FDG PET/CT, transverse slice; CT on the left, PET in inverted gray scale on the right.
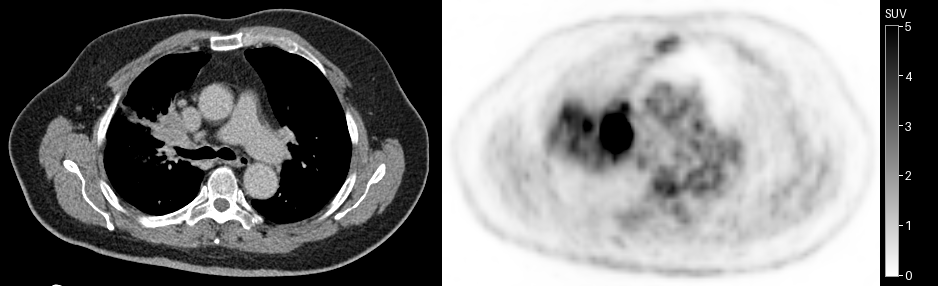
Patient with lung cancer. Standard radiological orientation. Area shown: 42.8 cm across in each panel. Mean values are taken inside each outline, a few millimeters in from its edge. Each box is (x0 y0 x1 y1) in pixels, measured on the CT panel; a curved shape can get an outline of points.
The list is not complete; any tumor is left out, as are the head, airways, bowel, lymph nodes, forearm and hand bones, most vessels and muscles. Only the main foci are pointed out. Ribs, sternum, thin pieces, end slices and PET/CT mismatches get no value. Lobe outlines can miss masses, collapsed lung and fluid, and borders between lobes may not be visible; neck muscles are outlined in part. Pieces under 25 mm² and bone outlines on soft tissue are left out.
Chest.
Outlined structures:
- Left lower lobe: (252 174 340 223); SUVmean 0.9
- Right lower lobe: (104 157 202 215); SUVmean 0.9
- Left upper lobe: (246 48 350 184); SUVmean 0.6
- Right upper lobe: (123 53 207 106) and (160 162 200 182) and (104 143 149 167); SUVmean 0.9
- Aorta: (243 163 277 198) and (198 85 233 119); SUVmean 2.6
- Pulmonary artery: (217 93 285 164); SUVmean 2.4
- Left deep back muscles: (223 222 259 244); SUVmean 1.2
- Right deep back muscles: (183 219 214 241); SUVmean 1.3
- Left scapula: (336 165 384 218)
- Right scapula: outline 66,160 76,165 84,181 84,191 87,198 107,215 112,228 108,227 104,216 85,199 81,179 76,173 65,167 64,162
- Sternum: (211 33 241 50)
- Vertebra: (186 168 253 229); SUVmean 3.0
- Right ribs: (98 99 117 142) and (101 182 123 212) and outline 203,187 206,189 205,199 180,223 159,226 141,223 144,217 165,216 182,209 200,194
- Left ribs: (295 51 325 75) and (346 114 357 142) and outline 352,176 354,176 353,184 347,196 333,212 320,218 331,209 335,197 346,180 and (239 192 250 210) and (253 214 260 222)
Focal uptake in the chest, right of the midline, at (157 104 191 159): peak above SUV 5, the top of the scale. Focal uptake in the chest, right of the midline, at (140 118 150 133): peak above SUV 5, the top of the scale. A focus of increased uptake lies in the chest, right of the midline, at (122 112 129 122); peak SUV 4.7 in this picture.